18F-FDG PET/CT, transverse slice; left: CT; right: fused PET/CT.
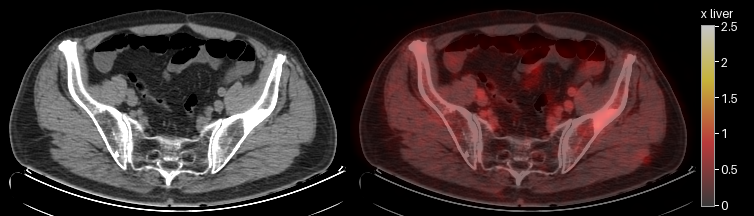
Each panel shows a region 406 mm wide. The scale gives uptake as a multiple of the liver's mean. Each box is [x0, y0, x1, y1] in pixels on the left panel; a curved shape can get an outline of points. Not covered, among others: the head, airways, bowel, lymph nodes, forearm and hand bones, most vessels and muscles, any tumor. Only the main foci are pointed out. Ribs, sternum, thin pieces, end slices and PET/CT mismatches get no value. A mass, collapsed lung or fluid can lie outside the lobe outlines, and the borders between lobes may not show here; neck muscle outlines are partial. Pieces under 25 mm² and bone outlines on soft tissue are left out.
Pelvis.
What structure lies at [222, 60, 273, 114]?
Left iliopsoas, mean uptake 0.3 times the liver's.
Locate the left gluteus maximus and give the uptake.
At [210, 147, 295, 188]; mean uptake 0.3 times the liver's.
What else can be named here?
Right iliac vein: [127, 95, 137, 106]
Left iliac artery: [217, 88, 224, 95]
Left gluteus medius: [243, 81, 312, 149]; mean uptake 0.3 times the liver's
Right iliac artery: [127, 89, 133, 95]
Left ilium: outline 279,54 285,58 281,65 274,107 249,131 226,163 213,173 212,145 221,121 247,111 260,99; mean uptake 0.5 times the liver's
Right gluteus minimus: outline 57,57 60,57 64,63 67,87 83,112 77,110 60,90 57,78
Right ilium: outline 67,40 75,43 80,82 85,91 95,101 115,109 122,116 128,143 124,168 115,161 92,118 70,93 67,61 59,49 59,45; mean uptake 0.4 times the liver's
Right deep back muscles: [136, 170, 161, 188]; mean uptake 0.3 times the liver's
Left deep back muscles: [176, 175, 197, 190]; mean uptake 0.3 times the liver's
Right gluteus medius: [34, 73, 98, 141]; mean uptake 0.4 times the liver's
Sacrum: [123, 117, 220, 184]; mean uptake 0.2 times the liver's
Left gluteus minimus: outline 285,68 296,77 287,104 275,119 258,127 277,103 280,75; mean uptake 0.3 times the liver's
Left iliac vein: [213, 100, 222, 111]
Right gluteus maximus: [52, 135, 129, 186]; mean uptake 0.3 times the liver's
Right iliopsoas: [81, 70, 126, 105]; mean uptake 0.4 times the liver's